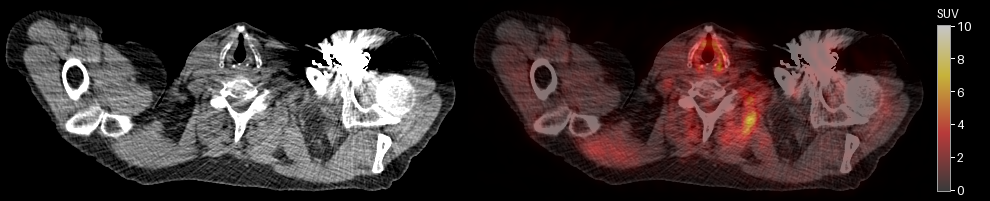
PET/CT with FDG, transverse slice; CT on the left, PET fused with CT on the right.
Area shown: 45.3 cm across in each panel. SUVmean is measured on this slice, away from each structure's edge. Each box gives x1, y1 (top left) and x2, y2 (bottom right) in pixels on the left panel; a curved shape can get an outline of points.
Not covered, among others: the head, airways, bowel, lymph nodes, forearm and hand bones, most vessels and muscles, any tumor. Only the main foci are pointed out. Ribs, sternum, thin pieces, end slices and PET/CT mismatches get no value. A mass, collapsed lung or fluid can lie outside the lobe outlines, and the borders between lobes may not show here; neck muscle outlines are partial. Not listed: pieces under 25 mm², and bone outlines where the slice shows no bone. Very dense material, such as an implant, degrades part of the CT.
Lower neck and top of the chest.
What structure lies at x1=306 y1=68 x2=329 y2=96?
Left clavicle, SUVmean 0.7.
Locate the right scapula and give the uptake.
At x1=67 y1=104 x2=103 y2=135; SUVmean 0.8.
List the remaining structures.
Left scapula: outline 361,73 353,89 356,102 363,108 376,103 387,113 402,117 382,129 390,139 390,145 382,157 379,172 373,171 376,130 347,126 343,119 342,91 351,75 and x1=371 y1=76 x2=376 y2=82; SUVmean 0.8
Left humerus: x1=373 y1=74 x2=415 y2=116; SUVmean 0.7
Right clavicle: x1=101 y1=113 x2=132 y2=135; SUVmean 0.8
Right deep back muscles: x1=200 y1=115 x2=228 y2=148; SUVmean 1.8
Vertebrae (parts of two levels): x1=211 y1=80 x2=257 y2=107 and outline 264,92 268,92 270,97 267,107 251,115 243,125 240,138 235,142 237,125 226,103 232,111 242,114; SUVmean 1.5
Left deep back muscles: x1=246 y1=120 x2=277 y2=158; SUVmean 1.6
Right humerus: x1=63 y1=57 x2=88 y2=102; SUVmean 0.5
A focus of increased uptake lies in the lower neck, left of the midline, next to the left deep back muscles, at x1=255 y1=91 x2=291 y2=141; peak SUV 7.0 in this picture. There is a focus of increased uptake in the lower neck, near the midline (peak SUV 5.9 in this picture), at x1=223 y1=37 x2=258 y2=73.